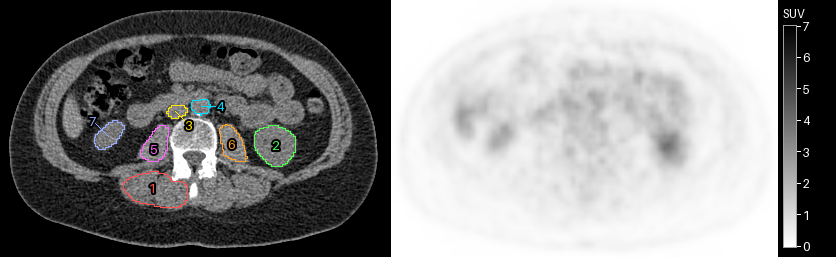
[18F]FDG PET/CT, axial view; CT on the left, PET in inverted gray scale on the right.
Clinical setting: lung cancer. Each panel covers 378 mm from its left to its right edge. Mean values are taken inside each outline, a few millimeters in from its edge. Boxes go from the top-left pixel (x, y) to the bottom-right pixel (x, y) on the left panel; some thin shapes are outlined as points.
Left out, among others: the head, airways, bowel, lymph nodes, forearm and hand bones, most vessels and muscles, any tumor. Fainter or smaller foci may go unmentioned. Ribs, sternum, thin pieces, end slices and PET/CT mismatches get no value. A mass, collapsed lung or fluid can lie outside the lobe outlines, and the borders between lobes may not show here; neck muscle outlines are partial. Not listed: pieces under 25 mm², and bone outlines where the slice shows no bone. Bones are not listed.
Abdominal level.
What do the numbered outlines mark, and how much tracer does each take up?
1: right deep back muscles, SUVmean about 0.6
2: left kidney, SUVmean about 2.5
3: inferior vena cava
4: aorta, SUVmean about 1.7
5: right psoas, SUVmean about 0.8
6: left psoas, SUVmean about 0.9
7: right kidney, SUVmean about 2.2
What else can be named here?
Liver: (62, 96) to (82, 138); SUVmean about 2.3
Left deep back muscles: (202, 173) to (264, 209); SUVmean about 0.6